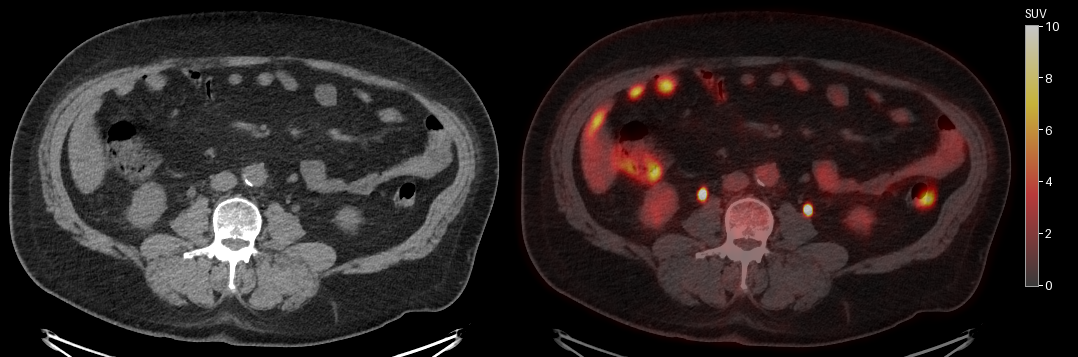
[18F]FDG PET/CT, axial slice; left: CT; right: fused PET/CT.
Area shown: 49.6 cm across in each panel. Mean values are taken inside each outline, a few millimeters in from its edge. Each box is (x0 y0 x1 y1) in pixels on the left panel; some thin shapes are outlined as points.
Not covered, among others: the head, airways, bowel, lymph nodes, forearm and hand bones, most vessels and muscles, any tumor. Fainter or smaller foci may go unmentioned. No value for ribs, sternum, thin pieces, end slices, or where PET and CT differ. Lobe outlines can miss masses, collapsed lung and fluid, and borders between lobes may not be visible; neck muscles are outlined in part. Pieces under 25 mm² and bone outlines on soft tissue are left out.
The slice passes through the abdomen.
The left kidney is at (334 208 363 233), SUVmean 2.1. The right kidney is at (125 183 166 228), SUVmean 2.3. Liver (68 111 106 194): SUVmean 2.1 outside the focus. Aorta (244 165 267 187): SUVmean 2.0. Inferior vena cava, (211 171 236 190), SUVmean 1.4. The left deep back muscles are at (238 258 313 308), SUVmean 0.4. Right deep back muscles, (150 259 227 304), SUVmean 0.5. The left psoas is at (266 205 300 246), SUVmean 0.4. Right psoas (172 199 208 241): SUVmean 0.6. Vertebra, outline 234,198 245,200 257,209 260,227 252,242 255,252 247,261 237,260 230,287 228,259 210,257 205,253 191,257 184,255 214,241 215,210 219,204, SUVmean 1.9.
A focus of increased uptake lies at the edge of the liver, at (76 111 92 135); peak SUV 7.2 in this picture.
There is also increased uptake at (406 190 422 206), (145 78 161 93), (185 187 195 201) and (118 86 130 98) (highest among them: peak above SUV 10, the top of the scale), outside the named organs. Uptake is also increased at (133 158 148 182) and (106 159 124 174) (highest among them: peak SUV 8.3 in this picture).